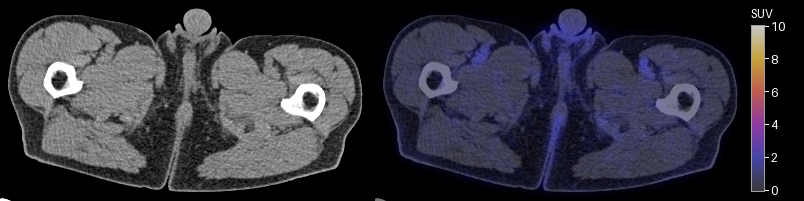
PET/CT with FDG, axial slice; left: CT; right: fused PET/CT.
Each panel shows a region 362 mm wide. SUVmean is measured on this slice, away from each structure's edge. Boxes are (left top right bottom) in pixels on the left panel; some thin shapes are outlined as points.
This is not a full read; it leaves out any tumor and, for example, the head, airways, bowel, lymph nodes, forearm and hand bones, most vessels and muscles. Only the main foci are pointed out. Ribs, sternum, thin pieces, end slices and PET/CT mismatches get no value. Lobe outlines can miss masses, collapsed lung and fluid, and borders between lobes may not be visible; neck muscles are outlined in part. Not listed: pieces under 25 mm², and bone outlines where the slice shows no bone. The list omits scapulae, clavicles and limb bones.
Upper thighs.
The left gluteus maximus is at (202 128 318 178), SUVmean about 0.5. The right gluteus maximus is at (47 111 141 168), SUVmean about 0.5.